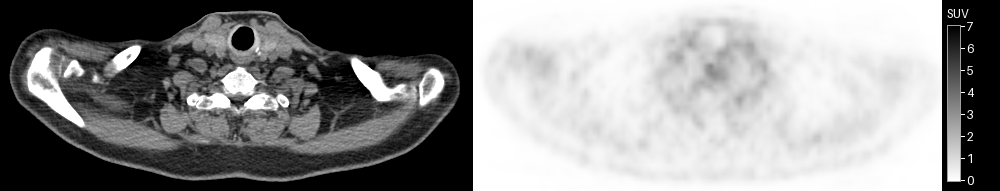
PET/CT with FDG, axial view; CT on the left, PET in inverted gray scale on the right.
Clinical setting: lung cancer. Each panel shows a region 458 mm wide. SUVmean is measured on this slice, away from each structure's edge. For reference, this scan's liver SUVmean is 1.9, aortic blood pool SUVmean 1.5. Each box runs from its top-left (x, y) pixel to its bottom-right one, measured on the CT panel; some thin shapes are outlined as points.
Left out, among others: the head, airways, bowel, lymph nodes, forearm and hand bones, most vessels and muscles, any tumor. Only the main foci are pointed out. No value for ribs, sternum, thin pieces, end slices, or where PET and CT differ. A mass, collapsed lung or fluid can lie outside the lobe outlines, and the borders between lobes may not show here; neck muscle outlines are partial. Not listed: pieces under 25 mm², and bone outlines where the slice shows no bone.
The slice passes through the lower neck.
Outlined structures:
- Left lobe of the thyroid: (261, 38) to (274, 59)
- Right lobe of the thyroid: (209, 34) to (225, 56)
- Left paraspinal muscles (part): (243, 111) to (279, 142); mean SUV 1.0
- Right paraspinal muscles (part): (196, 111) to (230, 139); mean SUV 0.8
- Left clavicle: (351, 58) to (415, 101); mean SUV 0.6
- Right clavicle: (111, 45) to (140, 71) and (64, 61) to (85, 77); mean SUV 0.7
- Left scapula: (419, 70) to (443, 106); mean SUV 0.7
- Right scapula: (28, 48) to (83, 126) and (90, 70) to (102, 82); mean SUV 0.7
- Vertebrae (parts of two levels): (220, 68) to (258, 93) and (196, 94) to (229, 108) and (245, 94) to (278, 110); mean SUV 2.1
- Right rib: (188, 94) to (199, 104)
- Left rib: (276, 94) to (287, 105)